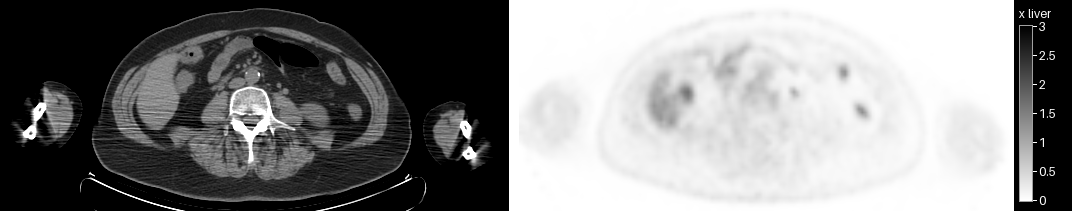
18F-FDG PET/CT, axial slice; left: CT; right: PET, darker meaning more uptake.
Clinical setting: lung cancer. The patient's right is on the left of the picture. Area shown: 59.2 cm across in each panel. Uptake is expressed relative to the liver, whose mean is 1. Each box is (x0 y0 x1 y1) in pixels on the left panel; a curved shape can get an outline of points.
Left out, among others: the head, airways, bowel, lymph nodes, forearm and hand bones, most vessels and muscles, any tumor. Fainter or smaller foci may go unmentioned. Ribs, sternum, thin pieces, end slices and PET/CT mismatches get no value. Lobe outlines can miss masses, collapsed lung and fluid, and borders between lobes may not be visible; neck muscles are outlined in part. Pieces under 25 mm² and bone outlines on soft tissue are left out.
The slice passes through the abdomen.
[{"structure": "left kidney", "location": "(302 103 329 126)"}, {"structure": "liver", "location": "(136 53 179 130)", "uptake": "here 0.8 times the whole liver's mean"}, {"structure": "aorta", "location": "(244 68 259 82)"}, {"structure": "IVC", "location": "(229 77 245 88)"}, {"structure": "left paraspinal muscles", "location": "(256 135 309 178)", "uptake": "about 0.2 x liver"}, {"structure": "right paraspinal muscles", "location": "(192 134 246 176)", "uptake": "about 0.3 x liver"}, {"structure": "left psoas muscle", "location": "(274 94 300 123)", "uptake": "about 0.2 x liver"}, {"structure": "right psoas muscle", "location": "(202 93 227 122)", "uptake": "about 0.4 x liver"}, {"structure": "vertebra", "location": "outline 246,87 264,91 273,117 292,128 276,127 272,132 267,126 259,131 251,141 250,161 248,142 231,122 233,119 241,122 252,131 264,116 230,112 233,93", "uptake": "about 0.5 x liver"}]